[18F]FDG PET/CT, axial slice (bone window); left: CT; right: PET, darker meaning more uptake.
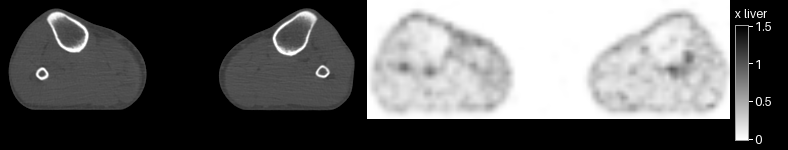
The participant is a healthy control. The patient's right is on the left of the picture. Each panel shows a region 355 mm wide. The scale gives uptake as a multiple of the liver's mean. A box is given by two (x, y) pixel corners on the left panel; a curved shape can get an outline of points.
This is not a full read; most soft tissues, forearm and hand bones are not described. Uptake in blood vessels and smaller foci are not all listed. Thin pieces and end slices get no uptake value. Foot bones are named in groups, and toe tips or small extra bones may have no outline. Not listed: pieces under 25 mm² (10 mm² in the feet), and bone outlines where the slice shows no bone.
The slice passes through the lower legs.
Outlined structures:
- Left fibula: (315, 64)-(329, 78)
- Right fibula: (35, 67)-(48, 80)
- Left tibia: (272, 10)-(317, 56); mean uptake 0.2 times the liver's
- Right tibia: (46, 11)-(88, 53); mean uptake 0.2 times the liver's